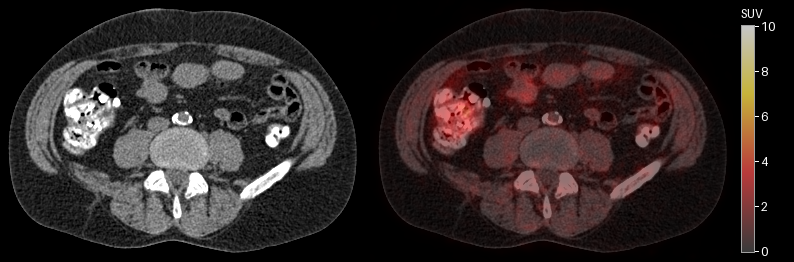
[18F]FDG PET/CT, axial slice; left: CT; right: fused PET/CT.
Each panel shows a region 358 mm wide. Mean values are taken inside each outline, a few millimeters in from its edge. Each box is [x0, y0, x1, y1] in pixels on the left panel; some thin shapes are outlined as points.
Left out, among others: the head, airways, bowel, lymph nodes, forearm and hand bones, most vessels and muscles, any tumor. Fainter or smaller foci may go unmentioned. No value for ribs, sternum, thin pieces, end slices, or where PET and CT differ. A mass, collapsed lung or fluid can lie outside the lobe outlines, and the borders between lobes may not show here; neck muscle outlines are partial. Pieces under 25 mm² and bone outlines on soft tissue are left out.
Level of the iliac crests.
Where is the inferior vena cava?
At [148, 116, 168, 129].
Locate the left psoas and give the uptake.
At [209, 132, 241, 169]; SUVmean about 0.9.
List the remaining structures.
Right deep back muscles: [111, 186, 168, 231]; SUVmean about 0.8
Right psoas: [115, 130, 150, 166]; SUVmean about 1.0
Left ilium: outline 285,160 291,160 291,165 281,179 275,180 250,199 240,197 248,184; SUVmean about 1.1
Aorta: [178, 113, 188, 122]
Vertebrae (parts of two levels): [145, 170, 162, 188] and [189, 172, 207, 191] and [151, 180, 167, 191] and [185, 181, 202, 197] and [174, 197, 181, 217]
Left deep back muscles: [185, 190, 239, 234]; SUVmean about 0.7